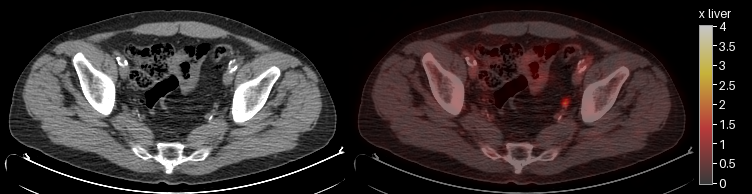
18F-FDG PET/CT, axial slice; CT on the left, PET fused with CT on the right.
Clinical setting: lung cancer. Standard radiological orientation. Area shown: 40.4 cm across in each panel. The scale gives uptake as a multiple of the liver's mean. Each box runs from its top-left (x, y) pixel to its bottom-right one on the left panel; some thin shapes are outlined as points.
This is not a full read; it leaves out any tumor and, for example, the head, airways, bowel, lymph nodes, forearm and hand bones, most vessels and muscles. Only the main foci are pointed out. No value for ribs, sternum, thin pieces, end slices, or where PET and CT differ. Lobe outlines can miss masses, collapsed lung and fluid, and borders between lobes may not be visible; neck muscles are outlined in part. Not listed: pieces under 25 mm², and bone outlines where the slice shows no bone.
The slice passes through the pelvis.
[{"structure": "left external iliac artery", "location": "(227, 61) to (237, 72)"}, {"structure": "right external iliac artery", "location": "(116, 55) to (126, 66)"}, {"structure": "left external iliac vein", "location": "(222, 71) to (232, 85)"}, {"structure": "right external iliac vein", "location": "(120, 66) to (129, 78)"}, {"structure": "left paraspinal muscles", "location": "(184, 165) to (189, 168)"}, {"structure": "left gluteus maximus", "location": "(203, 130) to (297, 171)", "uptake": "about 0.2 x liver"}, {"structure": "right gluteus maximus", "location": "(38, 115) to (138, 168)", "uptake": "about 0.3 x liver"}, {"structure": "left gluteus medius", "location": "(242, 80) to (317, 134)", "uptake": "about 0.3 x liver"}, {"structure": "right gluteus medius", "location": "(25, 69) to (72, 116)", "uptake": "about 0.3 x liver"}, {"structure": "left gluteus minimus", "location": "outline (288, 73) (294, 75) (295, 80) (283, 100) (266, 116) (256, 120) (255, 116) (272, 98) (279, 83)", "uptake": "about 0.2 x liver"}, {"structure": "right gluteus minimus", "location": "outline (57, 60) (65, 64) (76, 87) (92, 110) (79, 105) (64, 87) (53, 70) (53, 64)", "uptake": "about 0.3 x liver"}, {"structure": "left iliopsoas muscle", "location": "(235, 53) to (288, 83)", "uptake": "about 0.2 x liver"}, {"structure": "right iliopsoas muscle", "location": "(65, 42) to (116, 79)", "uptake": "about 0.3 x liver"}, {"structure": "left iliac bone", "location": "(232, 67) to (279, 122)", "uptake": "about 0.4 x liver"}, {"structure": "right iliac bone", "location": "(73, 53) to (114, 114)", "uptake": "about 0.5 x liver"}, {"structure": "sacrum", "location": "(133, 143) to (208, 172)", "uptake": "about 0.2 x liver"}]